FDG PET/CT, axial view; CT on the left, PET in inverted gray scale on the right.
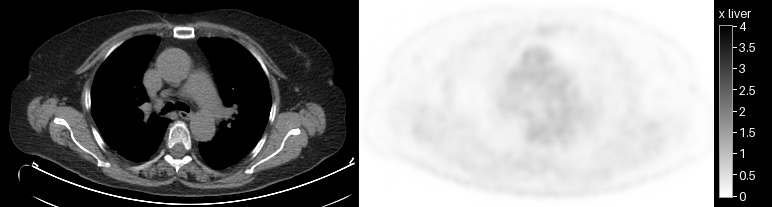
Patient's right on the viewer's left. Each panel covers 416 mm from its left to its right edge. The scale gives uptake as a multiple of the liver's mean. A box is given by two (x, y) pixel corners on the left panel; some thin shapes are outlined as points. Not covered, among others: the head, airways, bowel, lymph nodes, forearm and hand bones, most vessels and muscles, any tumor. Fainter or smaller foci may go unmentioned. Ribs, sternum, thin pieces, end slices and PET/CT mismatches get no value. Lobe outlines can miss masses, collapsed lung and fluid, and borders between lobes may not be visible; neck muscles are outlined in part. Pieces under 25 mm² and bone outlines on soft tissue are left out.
Chest.
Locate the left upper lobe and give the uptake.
At (199, 38)-(271, 153); mean uptake 0.2 times the liver's.
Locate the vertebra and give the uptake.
At (168, 123)-(190, 149) and (164, 155)-(190, 170); mean uptake 0.8 times the liver's.
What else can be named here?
Left lower lobe: (199, 140)-(245, 169); mean uptake 0.3 times the liver's
Right upper lobe: (91, 35)-(168, 161); mean uptake 0.2 times the liver's
Aorta: (157, 48)-(189, 82) and (190, 113)-(214, 140); mean uptake 0.8 times the liver's
Left scapula: (246, 129)-(299, 172)
Left ribs: (253, 52)-(268, 75) and (269, 105)-(275, 121) and (252, 137)-(265, 157)
Left deep back muscles: (180, 163)-(206, 180); mean uptake 0.4 times the liver's
Right ribs: (106, 41)-(120, 56) and (86, 92)-(89, 108) and (92, 129)-(103, 149) and (134, 150)-(163, 168)
Right deep back muscles: (147, 161)-(172, 177); mean uptake 0.4 times the liver's
Sternum: (174, 27)-(194, 38)
Right scapula: (55, 118)-(108, 165)
Pulmonary artery: (188, 76)-(218, 113)